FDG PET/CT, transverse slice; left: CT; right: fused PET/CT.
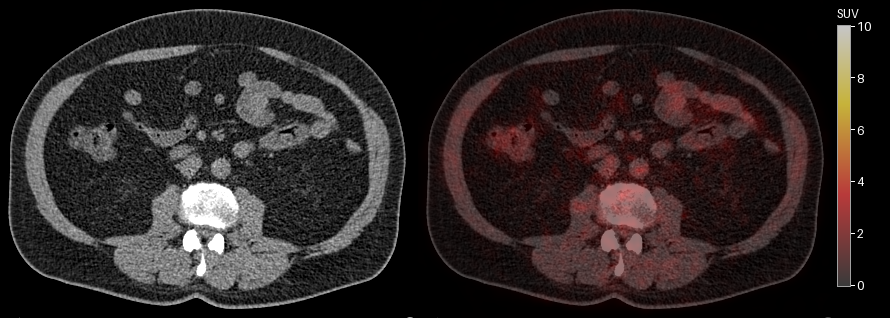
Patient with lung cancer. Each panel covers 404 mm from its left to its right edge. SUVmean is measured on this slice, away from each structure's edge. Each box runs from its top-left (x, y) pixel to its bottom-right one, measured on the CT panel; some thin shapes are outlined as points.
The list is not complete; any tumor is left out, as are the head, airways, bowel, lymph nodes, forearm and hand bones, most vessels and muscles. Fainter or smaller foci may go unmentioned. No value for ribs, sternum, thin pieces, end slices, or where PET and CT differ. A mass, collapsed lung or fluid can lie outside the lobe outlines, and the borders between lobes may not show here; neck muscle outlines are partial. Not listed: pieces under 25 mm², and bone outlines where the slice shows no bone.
Abdominal level.
Aorta (211, 159) to (230, 178): SUVmean 1.8. Inferior vena cava, (178, 154) to (202, 175), SUVmean 1.6. The left deep back muscles are at (209, 247) to (283, 286), SUVmean 0.9. Right deep back muscles (118, 244) to (193, 283): SUVmean 0.7. The left psoas is at (237, 190) to (260, 236), SUVmean 0.9. Right psoas, (154, 187) to (177, 233), SUVmean 1.1. Vertebrae (parts of two levels): (181, 183) to (237, 227) and (183, 230) to (194, 249) and (214, 234) to (223, 252) and (188, 236) to (199, 250) and (209, 239) to (219, 251) and (197, 260) to (205, 275).